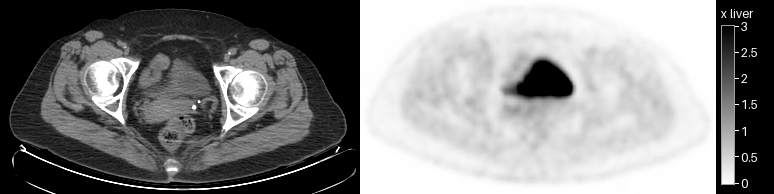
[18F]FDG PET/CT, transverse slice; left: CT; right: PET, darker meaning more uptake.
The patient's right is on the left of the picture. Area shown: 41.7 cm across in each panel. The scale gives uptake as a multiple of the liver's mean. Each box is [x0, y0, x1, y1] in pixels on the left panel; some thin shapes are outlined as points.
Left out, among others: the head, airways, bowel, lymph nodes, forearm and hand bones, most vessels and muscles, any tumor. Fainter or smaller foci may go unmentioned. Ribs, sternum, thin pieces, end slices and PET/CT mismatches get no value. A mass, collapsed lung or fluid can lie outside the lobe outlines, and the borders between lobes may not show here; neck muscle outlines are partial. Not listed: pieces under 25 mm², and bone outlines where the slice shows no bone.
The slice passes through the pelvis.
Outlined structures:
- Bladder: [147, 62, 209, 96]; peak above the display maximum of 3 x liver
- Left external iliac or femoral artery: [229, 48, 236, 55]
- Right external iliac or femoral artery: [118, 41, 124, 47]
- Left external iliac or femoral vein: [223, 54, 229, 61]
- Right external iliac or femoral vein: [123, 46, 129, 54]
- Left gluteus maximus: outline 302,108 307,110 309,122 300,137 205,168 195,169 190,165 192,157 206,148 268,127; about 0.4 x liver
- Right gluteus maximus: outline 48,102 79,120 135,143 151,158 153,167 139,167 60,132 43,115 43,108; about 0.5 x liver
- Left gluteus medius: [281, 103, 294, 115]
- Right gluteus medius: [52, 71, 71, 106]; about 0.6 x liver
- Left gluteus minimus: [273, 84, 280, 103]
- Right gluteus minimus: [69, 81, 88, 104]
- Left iliopsoas muscle: [234, 49, 263, 68]; about 0.5 x liver
- Right iliopsoas muscle: [91, 40, 118, 57]; about 0.6 x liver
- Left pelvic bone around the acetabulum: outline 224,66 240,70 228,84 229,90 239,101 257,109 227,130 223,128 228,115 227,104 214,70 215,67; about 0.5 x liver
- Right pelvic bone around the acetabulum: outline 119,58 137,62 122,95 120,111 123,122 93,100 95,95 106,93 112,88 118,73 111,61; about 0.7 x liver
- Coccyx or lowest sacrum: [167, 160, 176, 171]
- Left femur: [232, 70, 267, 107]; about 0.3 x liver
- Right femur: [85, 61, 117, 96]; about 0.4 x liver